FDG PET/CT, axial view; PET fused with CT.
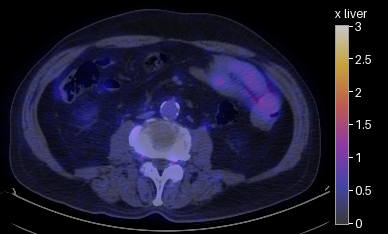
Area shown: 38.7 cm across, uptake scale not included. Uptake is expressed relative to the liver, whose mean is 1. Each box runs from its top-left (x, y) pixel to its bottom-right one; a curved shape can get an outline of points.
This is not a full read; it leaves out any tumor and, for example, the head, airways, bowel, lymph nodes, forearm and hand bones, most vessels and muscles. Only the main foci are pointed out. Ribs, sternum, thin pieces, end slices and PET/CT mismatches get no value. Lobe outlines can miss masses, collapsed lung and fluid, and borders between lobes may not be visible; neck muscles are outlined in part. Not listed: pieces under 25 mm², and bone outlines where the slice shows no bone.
The slice passes through the abdomen.
[{"structure": "aorta", "location": "(160, 99) to (178, 117)", "uptake": "about 0.6 x liver"}, {"structure": "IVC", "location": "(140, 111) to (153, 117)"}, {"structure": "left paraspinal muscles", "location": "(165, 176) to (217, 208)", "uptake": "about 0.3 x liver"}, {"structure": "right paraspinal muscles", "location": "(94, 172) to (153, 205)", "uptake": "about 0.3 x liver"}, {"structure": "left psoas muscle", "location": "(193, 129) to (210, 167)", "uptake": "about 0.3 x liver"}, {"structure": "right psoas muscle", "location": "(110, 123) to (131, 161)", "uptake": "about 0.3 x liver"}, {"structure": "vertebrae (parts of two levels)", "location": "(134, 126) to (189, 160) and (141, 163) to (149, 170) and outline (149, 165) (159, 176) (167, 168) (172, 167) (176, 176) (175, 180) (169, 177) (164, 182) (160, 194) (161, 203) (158, 205) (153, 203) (157, 196) (157, 187) (154, 181) (144, 174) (145, 168) and (173, 165) to (182, 179)"}]